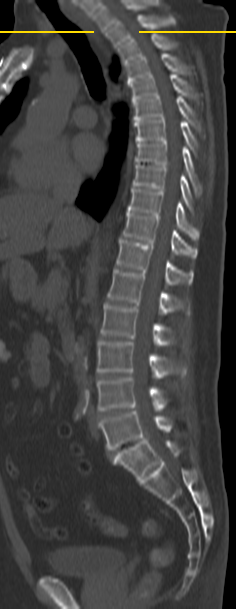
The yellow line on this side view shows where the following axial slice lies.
The line crosses the T2 vertebral body.
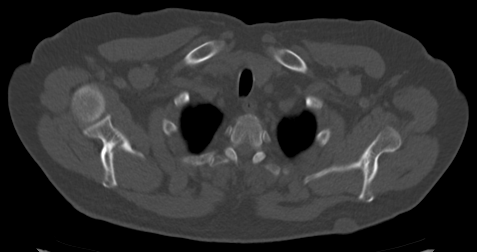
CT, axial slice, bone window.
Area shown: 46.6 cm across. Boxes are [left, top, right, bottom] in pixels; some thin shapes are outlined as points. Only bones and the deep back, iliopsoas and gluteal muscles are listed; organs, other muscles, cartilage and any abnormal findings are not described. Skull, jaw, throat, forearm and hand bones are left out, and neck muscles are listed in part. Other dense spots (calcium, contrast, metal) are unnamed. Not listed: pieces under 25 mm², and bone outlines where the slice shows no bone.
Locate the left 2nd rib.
At [317, 130, 330, 146] and [264, 132, 269, 140].
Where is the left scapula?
Outline 387,127 399,133 401,143 393,152 379,156 377,174 371,185 371,200 359,198 363,183 359,169 330,172 304,183 309,175 334,164 344,165 356,160.
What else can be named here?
Part of T3: [209, 148, 236, 166] and [266, 164, 279, 173] and [252, 151, 262, 160]
Left clavicle: [270, 49, 307, 73]
Right humerus: [71, 84, 106, 126]
T2 vertebra: [231, 121, 262, 147] and [254, 154, 263, 163]
Right 3rd rib: [183, 153, 213, 164]
Right clavicle: [182, 41, 223, 65]
Right scapula: outline 107,113 113,125 130,139 131,147 139,154 117,152 114,155 114,186 103,183 102,142 88,136 82,129
Right 1st rib: [175, 93, 188, 106]
Right deep back muscles: [204, 164, 236, 192]
Left 1st rib: [306, 97, 320, 109]
Part of T1: [238, 114, 257, 121]
Right 2nd rib: [163, 119, 176, 135]
Left deep back muscles: [246, 165, 274, 193]